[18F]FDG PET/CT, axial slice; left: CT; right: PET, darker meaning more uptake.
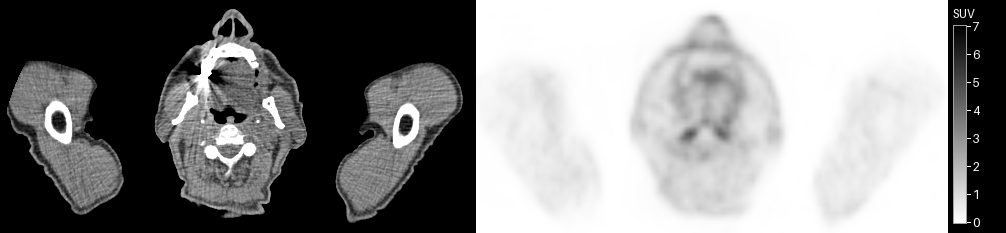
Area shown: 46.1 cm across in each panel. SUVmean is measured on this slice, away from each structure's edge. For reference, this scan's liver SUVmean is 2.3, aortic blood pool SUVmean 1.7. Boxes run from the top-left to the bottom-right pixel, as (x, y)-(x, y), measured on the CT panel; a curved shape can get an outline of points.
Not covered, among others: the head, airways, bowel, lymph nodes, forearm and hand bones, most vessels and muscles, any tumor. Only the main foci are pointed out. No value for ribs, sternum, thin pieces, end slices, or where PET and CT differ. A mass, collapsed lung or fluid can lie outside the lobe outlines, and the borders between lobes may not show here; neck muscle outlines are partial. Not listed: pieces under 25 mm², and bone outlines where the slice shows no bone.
Level of the upper cervical spine.
Anatomy and uptake:
Left humerus: (393, 102)-(418, 148); SUVmean 0.4
Right humerus: (45, 100)-(71, 144); SUVmean 0.4
Cervical vertebrae (parts of two levels): (220, 125)-(236, 135) and (214, 134)-(243, 144) and outline (247, 143) (255, 146) (255, 152) (252, 155) (242, 153) (233, 163) (229, 173) (227, 173) (230, 168) (226, 162) (218, 156) (210, 158) (205, 153) (207, 146) (215, 146) (220, 156) (232, 159)
A focus of increased uptake lies at the level of the upper neck, right of the midline, next to the spine, at (205, 128)-(220, 141); peak SUV 4.7 in this picture. Focal uptake at the level of the upper neck, left of the midline, next to the spine, at (239, 126)-(252, 139): peak SUV 4.2 in this picture. There is a focus of increased uptake at the level of the upper neck, over 4 cm in front of the spine, near the midline (peak SUV 3.8 in this picture), at (222, 71)-(246, 85). There is a focus of increased uptake at the level of the upper neck, left of the midline, in front of the spine (peak SUV 3.4 in this picture), at (248, 118)-(253, 124). At the edge of a vertebra, degenerative change or muscle can take up FDG; infection, inflammation or a tumor can look the same.